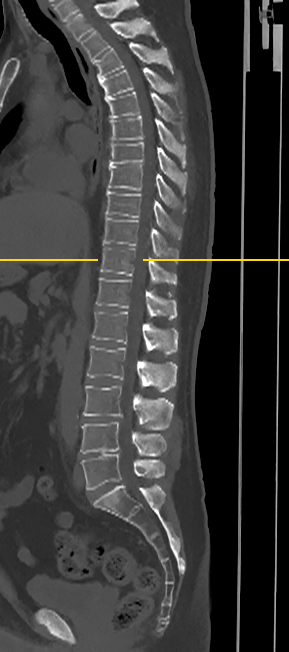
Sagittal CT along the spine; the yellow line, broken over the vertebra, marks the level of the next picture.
The line runs through the body of T11.
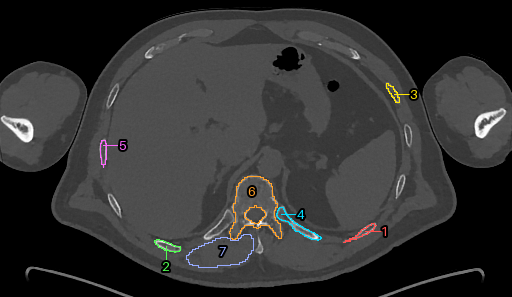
Axial CT, bone window.
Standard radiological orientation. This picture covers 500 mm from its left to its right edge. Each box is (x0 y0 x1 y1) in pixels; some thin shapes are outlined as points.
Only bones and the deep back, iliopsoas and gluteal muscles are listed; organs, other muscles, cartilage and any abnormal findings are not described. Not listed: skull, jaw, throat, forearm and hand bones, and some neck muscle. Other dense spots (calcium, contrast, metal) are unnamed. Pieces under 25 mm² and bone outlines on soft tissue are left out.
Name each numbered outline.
1: left 10th rib
2: right 10th rib
3: left 7th rib
4: left 11th rib
5: right 8th rib
6: T11 vertebra
7: right deep back muscles
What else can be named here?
Part of T10: (256 243 263 253)
Left 8th rib: (405 125 411 147)
Left 9th rib: (395 175 405 197)
Right 7th rib: (106 85 117 108)
Right 9th rib: (107 194 120 217)
Right 11th rib: outline 228,210 232,213 233,220 219,233 210,239 203,240 203,235 215,226
Left humerus: (474 107 507 138)
Right humerus: (0 114 34 142)
Left deep back muscles: (263 234 333 265)